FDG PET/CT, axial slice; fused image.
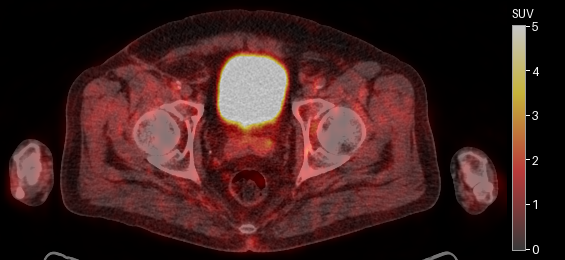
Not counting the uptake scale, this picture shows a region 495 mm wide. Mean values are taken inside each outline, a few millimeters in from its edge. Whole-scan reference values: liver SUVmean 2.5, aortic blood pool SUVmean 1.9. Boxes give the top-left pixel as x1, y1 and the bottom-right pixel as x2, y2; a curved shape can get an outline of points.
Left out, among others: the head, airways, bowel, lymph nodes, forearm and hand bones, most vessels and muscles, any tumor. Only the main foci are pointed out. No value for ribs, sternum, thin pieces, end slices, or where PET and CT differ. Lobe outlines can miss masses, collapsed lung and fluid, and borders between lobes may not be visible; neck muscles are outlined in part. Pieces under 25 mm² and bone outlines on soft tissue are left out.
Pelvic level.
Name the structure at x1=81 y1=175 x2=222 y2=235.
Right gluteus maximus, mean SUV 0.7.
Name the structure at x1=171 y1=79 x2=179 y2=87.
Right external iliac or femoral artery.
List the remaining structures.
Left external iliac or femoral artery: x1=315 y1=78 x2=325 y2=87
Right iliopsoas muscle: x1=131 y1=73 x2=174 y2=101; mean SUV 1.1
Right femur: x1=132 y1=108 x2=179 y2=155; mean SUV 0.6
Left femur: x1=316 y1=105 x2=366 y2=154; mean SUV 0.6
Right gluteus medius: x1=81 y1=102 x2=117 y2=175; mean SUV 1.0
Left gluteus minimus: outline 378,99 384,102 387,140 379,154 367,166 358,169 355,164 374,137 374,104; mean SUV 1.0
Left gluteus maximus: outline 409,171 417,173 419,178 419,190 410,200 346,215 299,234 277,232 278,222 301,202 390,184; mean SUV 0.7
Left pelvic bone around the acetabulum: x1=292 y1=99 x2=348 y2=184; mean SUV 1.2
Left gluteus medius: x1=372 y1=110 x2=407 y2=181; mean SUV 0.9
Right external iliac or femoral vein: x1=180 y1=84 x2=191 y2=95
Left iliopsoas muscle: x1=323 y1=71 x2=367 y2=101; mean SUV 0.9
Left external iliac or femoral vein: x1=303 y1=82 x2=316 y2=97
Bladder: x1=217 y1=53 x2=286 y2=129; peak above the display maximum of SUV 5
Right gluteus minimus: x1=109 y1=124 x2=143 y2=167; mean SUV 1.0
Right pelvic bone around the acetabulum: x1=149 y1=99 x2=204 y2=181; mean SUV 1.0
Coccyx or lowest sacrum: x1=238 y1=224 x2=256 y2=232